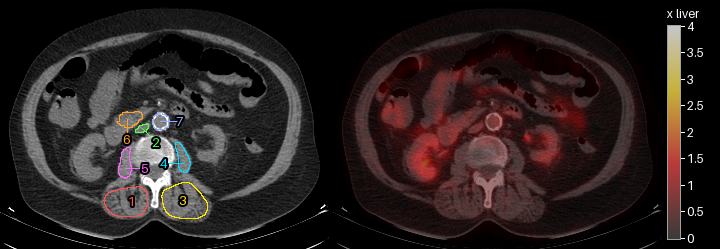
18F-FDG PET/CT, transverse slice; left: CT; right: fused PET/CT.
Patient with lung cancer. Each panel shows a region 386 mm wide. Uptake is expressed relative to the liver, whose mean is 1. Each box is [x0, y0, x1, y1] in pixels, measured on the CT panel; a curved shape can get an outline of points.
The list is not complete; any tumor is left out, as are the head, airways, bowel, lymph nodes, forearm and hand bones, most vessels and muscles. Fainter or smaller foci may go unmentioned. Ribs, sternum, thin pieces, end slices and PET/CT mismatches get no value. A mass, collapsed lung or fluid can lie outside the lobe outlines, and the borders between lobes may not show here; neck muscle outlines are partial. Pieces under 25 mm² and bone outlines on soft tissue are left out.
Abdomen.
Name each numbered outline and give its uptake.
1: right paraspinal muscles, about 0.3 x liver
2: IVC
3: left paraspinal muscles, about 0.3 x liver
4: left psoas muscle, about 0.2 x liver
5: right psoas muscle, about 0.3 x liver
6: pancreas, about 0.6 x liver
7: aorta, about 0.8 x liver
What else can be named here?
Left kidney: [197, 124, 225, 161]; about 0.8 x liver
Right kidney: [71, 133, 105, 181]; about 1.1 x liver
Vertebrae (parts of two levels): [136, 136, 173, 165] and [163, 170, 170, 184] and [140, 172, 144, 178] and [143, 177, 166, 207]